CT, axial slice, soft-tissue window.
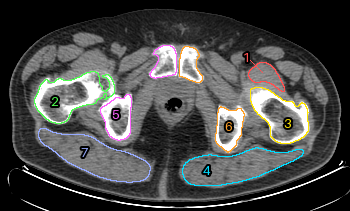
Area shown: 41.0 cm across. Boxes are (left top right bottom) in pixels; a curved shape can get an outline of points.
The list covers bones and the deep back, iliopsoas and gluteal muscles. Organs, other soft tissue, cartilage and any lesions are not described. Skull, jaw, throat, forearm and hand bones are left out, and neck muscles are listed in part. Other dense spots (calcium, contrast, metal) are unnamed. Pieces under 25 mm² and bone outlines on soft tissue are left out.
Pelvis.
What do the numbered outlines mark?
1: left iliopsoas
2: right femur
3: left femur
4: left gluteus maximus
5: right hip bone
6: left hip bone
7: right gluteus maximus
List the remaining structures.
Right iliopsoas: (75 49 107 66)